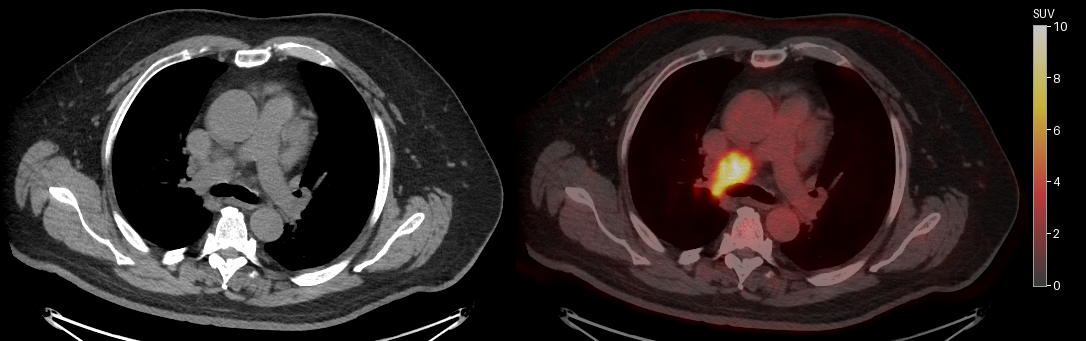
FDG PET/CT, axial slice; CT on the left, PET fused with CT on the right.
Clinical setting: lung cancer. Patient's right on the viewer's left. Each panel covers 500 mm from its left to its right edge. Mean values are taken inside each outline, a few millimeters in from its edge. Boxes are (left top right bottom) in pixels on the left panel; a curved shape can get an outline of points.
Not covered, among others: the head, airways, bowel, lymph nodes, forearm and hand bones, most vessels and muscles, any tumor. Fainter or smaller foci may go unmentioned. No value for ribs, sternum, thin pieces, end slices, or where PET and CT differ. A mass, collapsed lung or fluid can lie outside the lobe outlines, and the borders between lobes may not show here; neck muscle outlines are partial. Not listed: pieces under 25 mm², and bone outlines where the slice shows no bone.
Thoracic level.
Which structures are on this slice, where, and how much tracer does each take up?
[{"structure": "lower lobe of the left lung", "location": "(264 219 353 271)", "uptake": "mean SUV 0.6"}, {"structure": "lower lobe of the right lung", "location": "(157 212 211 249)"}, {"structure": "upper lobe of the left lung", "location": "(300 62 379 238)", "uptake": "mean SUV 0.5"}, {"structure": "upper lobe of the right lung", "location": "(112 58 227 243)", "uptake": "mean SUV 0.5"}, {"structure": "aorta", "location": "(209 92 256 140) and (251 207 282 241)", "uptake": "mean SUV 1.9"}, {"structure": "pulmonary artery", "location": "(238 98 301 216)", "uptake": "mean SUV 1.8"}, {"structure": "left paraspinal muscles", "location": "(231 271 269 295)", "uptake": "mean SUV 0.7"}, {"structure": "right paraspinal muscles", "location": "(180 264 219 288)", "uptake": "mean SUV 0.8"}, {"structure": "left scapula", "location": "outline 417,213 421,213 423,218 411,232 396,237 372,263 359,270 355,269 374,258 397,229", "uptake": "mean SUV 0.9"}, {"structure": "right scapula", "location": "outline 52,187 70,191 91,231 107,240 132,262 119,263 110,247 85,228 77,210 54,197 50,192", "uptake": "mean SUV 0.6"}, {"structure": "sternum", "location": "(235 49 269 67)"}, {"structure": "vertebrae (parts of two levels)", "location": "(213 207 248 252) and (209 255 245 281) and (213 255 244 266)", "uptake": "mean SUV 1.7"}, {"structure": "right ribs", "location": "outline 182,52 186,52 186,58 160,69 137,93 119,125 106,161 109,132 132,89 155,63 and outline 116,217 136,233 147,248 146,251 134,246 126,238 and (202 242 211 254) and (165 248 184 263)"}, {"structure": "left ribs", "location": "(321 57 334 66) and (371 118 389 223) and (246 245 257 262) and (291 264 344 284)"}]
There is a focus of increased uptake in the chest, near the midline, next to the upper lobe of the right lung (peak above the display maximum of SUV 10), at (193 149 238 200).